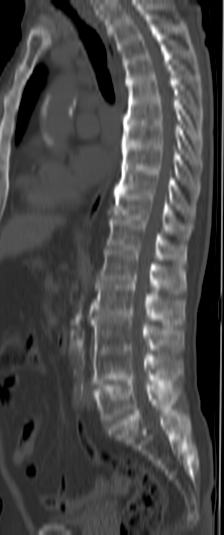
CT, side view through the middle of the spine, bone window.
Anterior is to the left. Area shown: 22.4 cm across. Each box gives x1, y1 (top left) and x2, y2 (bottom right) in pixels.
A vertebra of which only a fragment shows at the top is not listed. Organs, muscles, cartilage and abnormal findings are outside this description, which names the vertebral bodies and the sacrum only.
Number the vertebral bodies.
[{"structure": "T1", "location": "x1=94 y1=0 x2=103 y2=9 (cut by the top edge)"}, {"structure": "T2", "location": "x1=103 y1=5 x2=124 y2=25"}, {"structure": "T3", "location": "x1=114 y1=23 x2=139 y2=44"}, {"structure": "T4", "location": "x1=121 y1=40 x2=147 y2=60"}, {"structure": "T5", "location": "x1=125 y1=60 x2=153 y2=79"}, {"structure": "T6", "location": "x1=129 y1=80 x2=157 y2=99"}, {"structure": "T7", "location": "x1=128 y1=100 x2=162 y2=124"}, {"structure": "T8", "location": "x1=122 y1=125 x2=162 y2=144"}, {"structure": "T9", "location": "x1=123 y1=145 x2=161 y2=169"}, {"structure": "T10", "location": "x1=120 y1=170 x2=157 y2=194"}, {"structure": "T11", "location": "x1=116 y1=195 x2=150 y2=220"}, {"structure": "T12", "location": "x1=109 y1=220 x2=143 y2=249"}, {"structure": "L1", "location": "x1=102 y1=250 x2=137 y2=280"}, {"structure": "L2", "location": "x1=97 y1=285 x2=134 y2=314"}, {"structure": "L3", "location": "x1=94 y1=320 x2=130 y2=349"}, {"structure": "L4", "location": "x1=94 y1=350 x2=132 y2=379"}, {"structure": "L5", "location": "x1=97 y1=385 x2=136 y2=419"}, {"structure": "sacrum and coccyx", "location": "x1=109 y1=410 x2=198 y2=524"}]